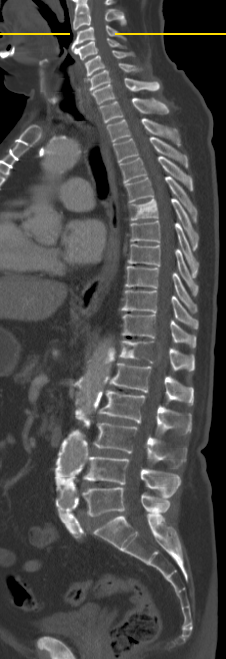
Sagittal CT along the spine; the yellow line, broken over the vertebra, marks the level of the next picture.
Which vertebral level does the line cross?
The line runs through the body of C3.
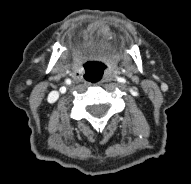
CT, axial slice, soft-tissue window.
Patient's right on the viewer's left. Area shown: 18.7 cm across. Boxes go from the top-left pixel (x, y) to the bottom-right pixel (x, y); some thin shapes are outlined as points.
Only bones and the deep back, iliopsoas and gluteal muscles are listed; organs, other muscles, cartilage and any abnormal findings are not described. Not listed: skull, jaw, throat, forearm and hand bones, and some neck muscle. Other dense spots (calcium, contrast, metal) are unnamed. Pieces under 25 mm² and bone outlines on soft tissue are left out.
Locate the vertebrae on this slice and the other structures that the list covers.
C3 vertebra: (70, 86) to (124, 130)